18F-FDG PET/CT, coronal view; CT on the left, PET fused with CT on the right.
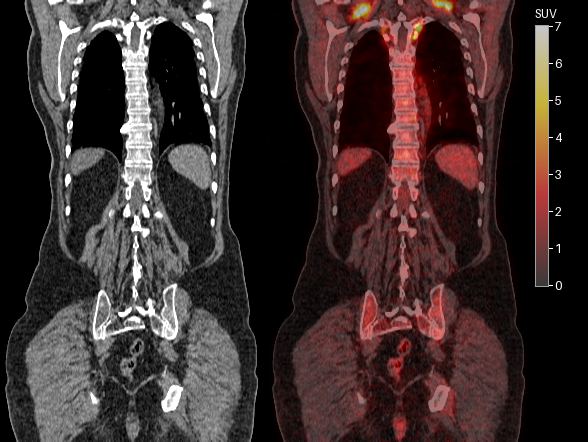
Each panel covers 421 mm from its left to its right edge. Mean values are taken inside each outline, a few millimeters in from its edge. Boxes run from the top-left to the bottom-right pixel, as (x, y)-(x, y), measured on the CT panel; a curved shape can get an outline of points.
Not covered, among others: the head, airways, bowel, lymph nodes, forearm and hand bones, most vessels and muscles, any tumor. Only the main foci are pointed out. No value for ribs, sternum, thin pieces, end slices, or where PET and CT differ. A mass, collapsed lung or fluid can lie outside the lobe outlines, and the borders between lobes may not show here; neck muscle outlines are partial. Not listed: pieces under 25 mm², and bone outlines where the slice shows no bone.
The plane lies in the back part of the trunk.
| Structure | Location | Uptake |
|---|---|---|
| liver | (71, 148)-(103, 173) | mean SUV 1.8 |
| lower lobe of the left lung | (148, 37)-(210, 153) | mean SUV 0.6 |
| lower lobe of the right lung | (73, 52)-(123, 160) | mean SUV 0.5 |
| upper lobe of the left lung | (153, 22)-(192, 57) | mean SUV 0.4 |
| upper lobe of the right lung | (83, 32)-(119, 66) | mean SUV 0.5 |
| spleen | (168, 144)-(210, 188) | mean SUV 1.9 |
| aorta | (156, 94)-(164, 119) | - |
| left paraspinal muscles | (139, 219)-(175, 295) and (136, 0)-(154, 18) | mean SUV 0.7 |
| right paraspinal muscles | (96, 217)-(131, 306) and (112, 0)-(130, 21) | mean SUV 0.6 |
| left gluteus maximus | (185, 309)-(238, 441) | mean SUV 0.6 |
| right gluteus maximus | (28, 302)-(93, 441) | mean SUV 0.6 |
| left gluteus medius | (175, 288)-(192, 323) | mean SUV 0.8 |
| left iliac bone | (160, 283)-(177, 338) | mean SUV 1.9 |
| left ischium | (162, 384)-(181, 411) | mean SUV 1.0 |
| right iliac bone | (92, 290)-(109, 338) | mean SUV 2.1 |
| right ischium | (90, 393)-(96, 402) | - |
| sacrum | (103, 317)-(144, 338) and outline (135, 305) (142, 307) (145, 311) (148, 310) (148, 307) (152, 307) (154, 314) (164, 322) (163, 336) (154, 332) (151, 327) (151, 318) (147, 314) (144, 316) (140, 314) (134, 308) and (118, 307)-(131, 316) | mean SUV 1.6 |
| right clavicle | (67, 0)-(81, 3) | - |
| left scapula | outline (206, 0) (209, 0) (211, 4) (209, 12) (211, 15) (213, 44) (219, 64) (214, 96) (211, 95) (211, 90) (215, 85) (218, 66) (212, 46) (212, 34) (209, 26) (196, 18) (196, 15) (202, 12) (203, 4) | mean SUV 1.3 |
| right scapula | outline (60, 19) (68, 28) (80, 26) (78, 31) (70, 33) (64, 39) (59, 54) (60, 89) (64, 96) (63, 98) (60, 96) (58, 87) (58, 56) (62, 40) (59, 25) and (48, 0)-(61, 5) | mean SUV 1.1 |
| vertebrae (parts of 18 levels) | (131, 0)-(134, 5) and (131, 13)-(138, 20) and (136, 17)-(153, 31) and (113, 19)-(122, 27) and (123, 22)-(133, 33) and (139, 30)-(144, 50) and (124, 32)-(130, 44) and (124, 51)-(145, 65) and (125, 67)-(145, 80) and (126, 81)-(147, 96) and (126, 96)-(150, 111) and (128, 112)-(150, 126) and (127, 127)-(150, 143) and (125, 146)-(150, 162) and (124, 165)-(150, 184) and (125, 184)-(131, 199) and (143, 185)-(150, 199) and (123, 204)-(128, 216) and (143, 204)-(149, 216) and (110, 210)-(112, 214) and (155, 212)-(161, 216) and (131, 215)-(140, 229) and (142, 228)-(144, 235) and (145, 228)-(149, 235) and (132, 236)-(138, 252) and (132, 255)-(140, 272) and (134, 273)-(139, 284) and (132, 287)-(136, 299) | mean SUV 2.2 |
| right ribs | (92, 21)-(110, 31) and (116, 34)-(122, 40) and (77, 43)-(84, 51) and (122, 47)-(125, 55) and (74, 58)-(80, 65) and (71, 71)-(77, 80) and (71, 84)-(75, 93) and (71, 101)-(74, 109) and (67, 120)-(72, 132) and (66, 144)-(70, 156) and (65, 174)-(70, 184) and (66, 206)-(69, 214) | - |
| left ribs | (154, 17)-(166, 23) and (181, 22)-(192, 31) and (146, 32)-(150, 38) and (193, 39)-(199, 46) and (145, 47)-(147, 55) and (196, 52)-(203, 61) and (200, 67)-(204, 78) and (200, 84)-(206, 95) and (204, 103)-(210, 115) and (210, 125)-(214, 138) and (212, 152)-(214, 162) and (212, 182)-(215, 192) and (211, 219)-(213, 224) | - |
A focus of increased uptake lies in the lower neck, right of the midline, at (81, 2)-(104, 20); peak above the display maximum of SUV 7. Focal uptake in the lower neck, left of the midline, at (164, 0)-(185, 12): peak above the display maximum of SUV 7. Focal uptake in the chest, left of the midline, next to the spine and the upper lobe of the left lung, at (143, 22)-(155, 40): SUV up to 6.8 here. There is a focus of increased uptake in the chest, right of the midline, next to the spine and the upper lobe of the right lung (SUV up to 4.1 here), at (113, 26)-(119, 35). Focal uptake in the chest, right of the midline, next to the upper lobe of the right lung and a right rib, at (117, 39)-(119, 42): SUV up to 2.8 here. There is a focus of increased uptake in the chest, left of the midline, next to the spine (SUV up to 2.7 here), at (146, 82)-(149, 85). Uptake next to a vertebra can come from degenerative change or muscle, though infection, inflammation or a tumor can look alike.